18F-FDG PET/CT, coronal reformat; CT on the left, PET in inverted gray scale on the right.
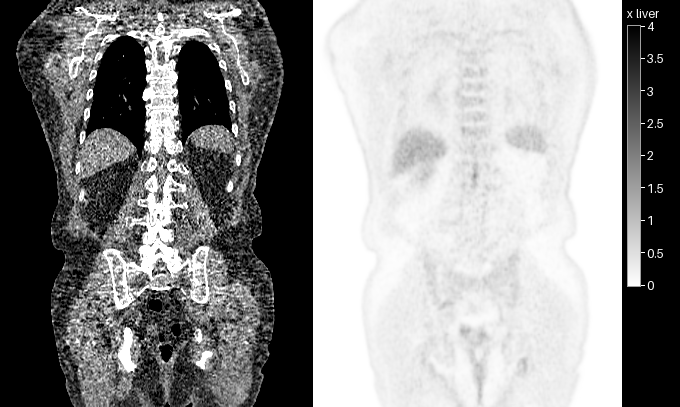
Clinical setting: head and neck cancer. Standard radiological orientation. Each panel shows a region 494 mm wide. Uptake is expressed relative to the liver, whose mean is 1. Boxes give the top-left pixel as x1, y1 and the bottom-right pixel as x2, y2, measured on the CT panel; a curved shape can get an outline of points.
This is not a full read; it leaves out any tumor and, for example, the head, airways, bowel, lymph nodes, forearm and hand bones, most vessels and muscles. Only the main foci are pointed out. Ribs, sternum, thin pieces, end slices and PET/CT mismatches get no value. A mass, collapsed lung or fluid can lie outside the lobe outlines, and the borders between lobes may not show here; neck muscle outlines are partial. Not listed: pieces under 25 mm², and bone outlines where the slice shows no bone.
The plane lies in the back part of the trunk.
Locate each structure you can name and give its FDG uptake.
Outlined structures:
- Liver: x1=80 y1=129 x2=132 y2=178; here 1.0 times the whole liver's mean
- Left lower lobe: x1=176 y1=42 x2=230 y2=144; mean uptake 0.3 times the liver's
- Right lower lobe: x1=86 y1=59 x2=145 y2=157; mean uptake 0.3 times the liver's
- Right upper lobe: x1=95 y1=37 x2=143 y2=80; mean uptake 0.3 times the liver's
- Spleen: x1=190 y1=126 x2=231 y2=154; mean uptake 0.8 times the liver's
- Left deep back muscles: x1=174 y1=203 x2=195 y2=246 and x1=163 y1=9 x2=183 y2=33; mean uptake 0.3 times the liver's
- Right deep back muscles: x1=138 y1=7 x2=157 y2=31; mean uptake 0.3 times the liver's
- Left gluteus maximus: x1=209 y1=281 x2=257 y2=403; mean uptake 0.3 times the liver's
- Right gluteus maximus: x1=66 y1=297 x2=114 y2=406; mean uptake 0.3 times the liver's
- Left gluteus medius: x1=207 y1=252 x2=230 y2=315; mean uptake 0.2 times the liver's
- Right gluteus medius: x1=86 y1=255 x2=111 y2=311; mean uptake 0.3 times the liver's
- Left ilium: x1=192 y1=246 x2=208 y2=304; mean uptake 0.6 times the liver's
- Left ischium: x1=196 y1=350 x2=211 y2=368
- Left hip bone: x1=194 y1=329 x2=201 y2=342
- Right ilium: x1=102 y1=249 x2=131 y2=308; mean uptake 0.5 times the liver's
- Right hip bone: x1=118 y1=328 x2=135 y2=371; mean uptake 0.3 times the liver's
- Sacrum: x1=126 y1=259 x2=193 y2=301; mean uptake 0.5 times the liver's
- Left scapula: outline 233,9 238,9 239,14 230,15 229,17 224,18 221,24 218,19 210,18 206,15 220,15 221,13 226,13 and outline 230,37 233,38 237,47 239,65 246,73 248,79 246,84 244,84 241,78 241,72 236,62 236,48 and x1=222 y1=26 x2=225 y2=34; mean uptake 0.3 times the liver's
- Right scapula: outline 93,29 93,34 84,41 82,59 77,66 75,77 70,77 69,63 73,57 81,55 83,38 and outline 77,7 82,7 92,15 115,15 115,17 114,19 102,19 96,25 96,20 93,17 77,11; mean uptake 0.4 times the liver's
- Vertebrae (parts of 16 levels): x1=158 y1=13 x2=161 y2=19 and x1=155 y1=23 x2=164 y2=34 and x1=143 y1=32 x2=178 y2=46 and x1=151 y1=44 x2=157 y2=63 and x1=165 y1=44 x2=170 y2=62 and x1=151 y1=64 x2=171 y2=78 and x1=150 y1=81 x2=171 y2=93 and x1=150 y1=95 x2=171 y2=107 and x1=149 y1=110 x2=172 y2=123 and x1=151 y1=124 x2=173 y2=138 and x1=150 y1=141 x2=161 y2=153 and x1=164 y1=141 x2=173 y2=153 and x1=149 y1=158 x2=156 y2=170 and x1=168 y1=160 x2=175 y2=170 and x1=144 y1=176 x2=156 y2=191 and x1=163 y1=176 x2=184 y2=202 and outline 149,193 151,193 152,203 161,203 165,206 168,195 170,195 172,201 178,205 185,203 186,207 170,207 165,214 164,224 160,220 160,214 157,213 154,215 154,220 151,224 149,209 137,202 139,199 141,201 145,199 and x1=167 y1=212 x2=171 y2=223 and outline 146,214 150,227 154,227 157,220 162,228 166,228 168,231 167,241 163,241 157,230 153,241 149,242 147,236 148,228 145,224 134,223 132,226 126,226 127,218 142,218 and x1=169 y1=230 x2=173 y2=241 and x1=142 y1=233 x2=147 y2=243 and x1=140 y1=239 x2=172 y2=258 and outline 141,249 143,249 143,254 147,261 158,253 165,258 172,259 174,257 174,250 176,250 176,257 173,264 168,264 158,255 156,260 148,265 144,263 143,260 140,260; mean uptake 0.6 times the liver's
- Right ribs: x1=129 y1=31 x2=142 y2=39 and x1=101 y1=35 x2=116 y2=46 and x1=144 y1=47 x2=149 y2=53 and x1=94 y1=53 x2=100 y2=62 and x1=146 y1=60 x2=149 y2=71 and x1=90 y1=70 x2=95 y2=80 and x1=146 y1=76 x2=148 y2=81 and x1=87 y1=89 x2=92 y2=100 and x1=146 y1=107 x2=148 y2=113 and x1=84 y1=108 x2=89 y2=119 and x1=146 y1=120 x2=149 y2=131 and x1=80 y1=132 x2=84 y2=142 and x1=144 y1=142 x2=148 y2=150 and x1=76 y1=163 x2=79 y2=173 and x1=141 y1=163 x2=146 y2=170 and x1=80 y1=190 x2=82 y2=200
- Left ribs: x1=180 y1=29 x2=208 y2=36 and x1=208 y1=44 x2=218 y2=52 and x1=172 y1=45 x2=179 y2=53 and x1=170 y1=60 x2=174 y2=69 and x1=219 y1=60 x2=225 y2=69 and x1=172 y1=73 x2=176 y2=82 and x1=225 y1=81 x2=230 y2=90 and x1=174 y1=89 x2=176 y2=96 and x1=230 y1=101 x2=234 y2=112 and x1=174 y1=105 x2=176 y2=113 and x1=174 y1=122 x2=177 y2=129 and x1=232 y1=124 x2=237 y2=135 and x1=176 y1=141 x2=181 y2=151 and x1=236 y1=155 x2=239 y2=164 and x1=178 y1=164 x2=186 y2=173 and x1=227 y1=182 x2=232 y2=191